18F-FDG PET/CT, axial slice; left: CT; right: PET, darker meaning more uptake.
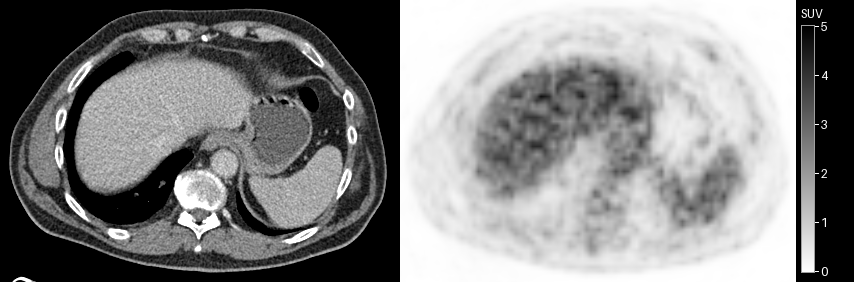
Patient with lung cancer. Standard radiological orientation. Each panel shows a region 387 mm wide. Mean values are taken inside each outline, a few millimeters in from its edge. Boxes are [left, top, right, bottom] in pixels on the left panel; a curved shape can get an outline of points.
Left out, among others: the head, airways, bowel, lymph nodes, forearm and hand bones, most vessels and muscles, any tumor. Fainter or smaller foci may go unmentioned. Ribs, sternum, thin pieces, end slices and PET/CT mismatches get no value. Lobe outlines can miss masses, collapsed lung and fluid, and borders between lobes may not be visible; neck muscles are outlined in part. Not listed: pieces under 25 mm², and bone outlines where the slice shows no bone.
Level of the lung bases and upper abdomen.
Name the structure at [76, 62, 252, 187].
Liver, SUVmean 2.9.
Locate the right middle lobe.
Outline 122,53 130,54 127,64 102,79 89,92 78,93 91,74.
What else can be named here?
Stomach: [235, 93, 311, 175]; SUVmean 1.0
Right ribs: [67, 62, 89, 92] and [56, 110, 64, 132] and [56, 147, 63, 167] and [65, 194, 89, 221] and [108, 230, 129, 238]
Vertebrae (parts of two levels): outline 178,177 181,182 183,180 186,183 190,196 195,196 199,202 211,209 182,206 175,190 and [181, 213, 191, 219] and [204, 214, 217, 221] and [178, 217, 218, 236]
Right lower lobe: outline 90,91 81,105 72,140 75,170 85,187 108,196 123,193 137,187 173,154 187,151 192,156 175,174 163,204 141,221 108,223 93,215 71,187 64,152 67,122 76,94; SUVmean 0.9
Left ribs: [307, 48, 323, 67] and [344, 91, 352, 109] and [349, 127, 355, 142] and [336, 170, 351, 198] and [223, 207, 247, 234] and [282, 228, 317, 243]
Left deep back muscles: [204, 230, 266, 256]; SUVmean 0.9
Left lower lobe: outline 238,193 248,213 268,230 283,231 283,233 270,235 250,226 239,212 236,198
Aorta: [210, 150, 238, 176]; SUVmean 2.7
Spleen: [248, 145, 341, 227]; SUVmean 2.4
Right deep back muscles: [133, 225, 192, 250]; SUVmean 1.1
Inferior vena cava: [159, 127, 189, 147]; SUVmean 2.3